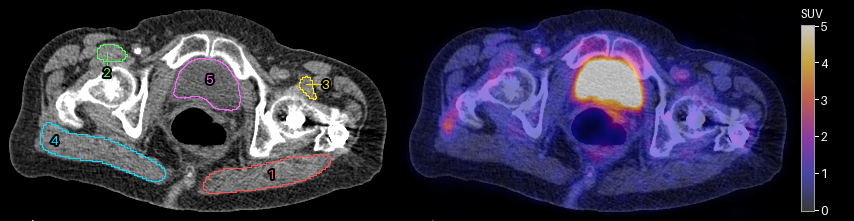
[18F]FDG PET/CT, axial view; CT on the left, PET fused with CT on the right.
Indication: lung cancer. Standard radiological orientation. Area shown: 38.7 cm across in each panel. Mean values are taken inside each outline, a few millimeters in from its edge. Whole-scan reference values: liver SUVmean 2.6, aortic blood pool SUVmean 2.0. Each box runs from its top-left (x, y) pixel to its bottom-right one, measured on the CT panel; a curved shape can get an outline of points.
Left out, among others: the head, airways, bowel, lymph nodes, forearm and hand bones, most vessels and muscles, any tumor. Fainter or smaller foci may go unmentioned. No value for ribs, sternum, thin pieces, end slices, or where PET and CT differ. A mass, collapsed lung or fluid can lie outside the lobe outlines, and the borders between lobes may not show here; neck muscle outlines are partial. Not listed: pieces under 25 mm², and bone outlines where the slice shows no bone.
The slice passes through the pelvis.
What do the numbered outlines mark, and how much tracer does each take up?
1: left gluteus maximus, SUVmean 0.6
2: right iliopsoas, SUVmean 1.2
3: left iliopsoas
4: right gluteus maximus, SUVmean 0.7
5: urinary bladder, peak above SUV 5, the top of the scale
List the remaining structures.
Left femoral artery: (280, 70) to (288, 78)
Right femoral artery: (132, 44) to (139, 52)
Left femoral vein: (269, 67) to (279, 76)
Left hip bone: outline (217, 37) (224, 37) (241, 47) (251, 69) (267, 88) (264, 110) (287, 134) (268, 155) (249, 153) (256, 126) (256, 108) (260, 103) (259, 82) (251, 75) (239, 78) (224, 61) (211, 55) (212, 42); SUVmean 1.3
Right hip bone around the acetabulum: (112, 68) to (148, 138); SUVmean 1.0
Right pubic bone: (165, 34) to (208, 67); SUVmean 1.7
Left femur: (269, 93) to (347, 150); SUVmean 1.1
Right femur: (56, 66) to (135, 126); SUVmean 0.9